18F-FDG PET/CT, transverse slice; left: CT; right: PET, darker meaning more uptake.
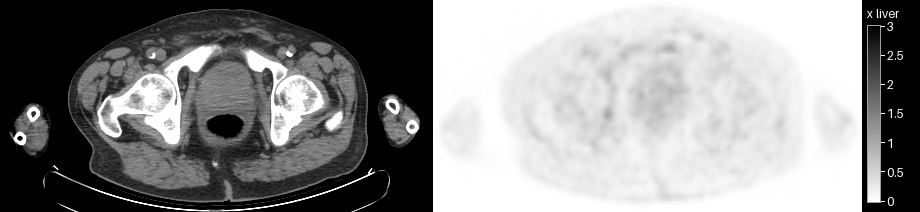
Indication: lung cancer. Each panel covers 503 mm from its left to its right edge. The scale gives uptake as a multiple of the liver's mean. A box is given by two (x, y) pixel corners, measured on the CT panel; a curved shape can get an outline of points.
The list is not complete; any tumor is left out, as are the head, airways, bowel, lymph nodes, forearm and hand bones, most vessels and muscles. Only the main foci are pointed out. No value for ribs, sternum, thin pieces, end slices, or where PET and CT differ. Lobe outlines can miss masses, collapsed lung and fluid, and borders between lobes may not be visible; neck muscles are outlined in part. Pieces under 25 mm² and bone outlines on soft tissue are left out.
The slice passes through the pelvis.
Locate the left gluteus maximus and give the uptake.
At (236, 130)-(349, 180); mean uptake 0.2 times the liver's.
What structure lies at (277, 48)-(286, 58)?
Left femoral vein.
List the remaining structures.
Right gluteus maximus: (111, 142)-(206, 187); mean uptake 0.2 times the liver's
Left acetabulum, superior pubic ramus and ischium: outline (248, 50) (286, 69) (285, 76) (280, 81) (277, 99) (284, 108) (297, 114) (300, 120) (288, 131) (287, 139) (282, 144) (275, 144) (271, 137) (272, 72) (268, 68) (260, 71) (253, 69) (246, 59) (245, 52); mean uptake 0.4 times the liver's
Right femoral vein: (155, 49)-(165, 60)
Right femoral artery: (146, 49)-(154, 58)
Left femoral artery: (286, 46)-(295, 56)
Right gluteus medius: (86, 98)-(92, 107)
Left iliopsoas: (299, 52)-(320, 76); mean uptake 0.3 times the liver's
Right acetabulum, superior pubic ramus and ischium: outline (201, 47) (215, 48) (198, 70) (194, 71) (183, 65) (176, 76) (180, 97) (178, 139) (175, 143) (169, 143) (146, 121) (164, 111) (172, 101) (173, 90) (166, 69); mean uptake 0.6 times the liver's
Urinary bladder: (201, 62)-(251, 96); peak uptake 0.9 times the liver's mean
Right femur: (98, 74)-(175, 136); mean uptake 0.3 times the liver's
Right iliopsoas: (125, 58)-(141, 76); mean uptake 0.3 times the liver's
Left femur: (276, 75)-(323, 117) and (327, 113)-(341, 128); mean uptake 0.3 times the liver's